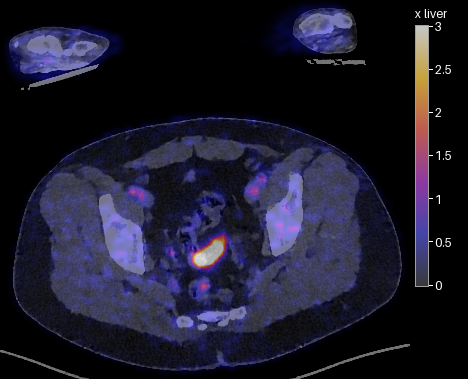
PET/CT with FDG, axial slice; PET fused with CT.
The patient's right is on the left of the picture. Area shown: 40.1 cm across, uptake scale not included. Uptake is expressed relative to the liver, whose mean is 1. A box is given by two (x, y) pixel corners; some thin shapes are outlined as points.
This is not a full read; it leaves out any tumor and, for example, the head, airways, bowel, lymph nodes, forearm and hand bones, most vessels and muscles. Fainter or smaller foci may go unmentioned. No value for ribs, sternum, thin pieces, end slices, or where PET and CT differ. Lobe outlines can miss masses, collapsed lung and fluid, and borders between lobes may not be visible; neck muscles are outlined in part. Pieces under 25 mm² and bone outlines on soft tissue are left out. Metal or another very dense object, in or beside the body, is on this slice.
Pelvic level.
The left external iliac artery is at (256, 173)-(266, 182). The right external iliac artery is at (130, 185)-(141, 195). The left external iliac vein is at (245, 180)-(260, 202). Right external iliac vein at (139, 191)-(152, 207). Left gluteus maximus (247, 239)-(357, 327): mean uptake 0.2 times the liver's. The right gluteus maximus is at (53, 253)-(176, 338), mean uptake 0.2 times the liver's. Left gluteus medius (298, 165)-(352, 256): mean uptake 0.2 times the liver's. The right gluteus medius is at (42, 186)-(92, 269), mean uptake 0.2 times the liver's. Left gluteus minimus (298, 170)-(320, 247): mean uptake 0.2 times the liver's. Right gluteus minimus, (79, 191)-(115, 265), mean uptake 0.2 times the liver's. The left iliopsoas is at (257, 151)-(302, 207), mean uptake 0.2 times the liver's. Right iliopsoas (96, 177)-(143, 221): mean uptake 0.2 times the liver's. Left ilium (265, 173)-(302, 257): mean uptake 0.6 times the liver's. The right ilium and acetabulum are at (99, 195)-(144, 275), mean uptake 0.5 times the liver's. The sacrum is at (197, 311)-(227, 329) and (229, 307)-(245, 318) and (177, 318)-(193, 326), mean uptake 0.4 times the liver's.
There is increased uptake at (193, 238)-(224, 266) (peak over 3 x liver, where the scale ends).